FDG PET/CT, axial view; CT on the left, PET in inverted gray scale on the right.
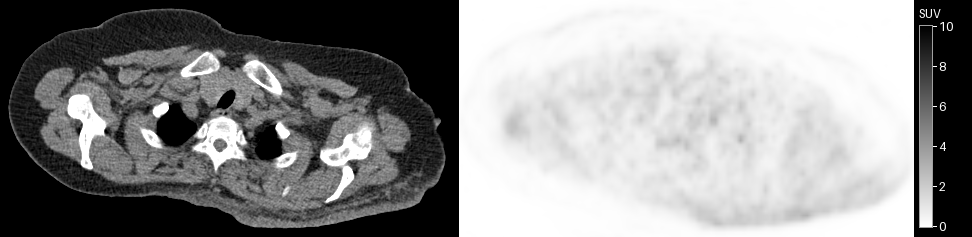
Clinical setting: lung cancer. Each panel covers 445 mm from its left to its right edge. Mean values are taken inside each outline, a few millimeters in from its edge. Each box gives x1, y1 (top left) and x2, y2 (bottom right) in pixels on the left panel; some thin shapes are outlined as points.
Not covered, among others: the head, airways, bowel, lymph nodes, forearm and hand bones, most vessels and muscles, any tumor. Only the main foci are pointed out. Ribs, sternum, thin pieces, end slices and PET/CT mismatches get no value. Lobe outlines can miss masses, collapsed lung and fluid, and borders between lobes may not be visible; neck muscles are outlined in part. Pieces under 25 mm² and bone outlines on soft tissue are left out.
Lower neck and top of the chest.
Left upper lobe at x1=257 y1=128 x2=279 y2=158. Right upper lobe at x1=158 y1=107 x2=194 y2=143. Left thyroid lobe x1=230 y1=76 x2=253 y2=109: SUVmean 1.4. The right thyroid lobe is at x1=208 y1=76 x2=229 y2=103, SUVmean 1.6. Left deep back muscles, x1=220 y1=160 x2=251 y2=187, SUVmean 1.1. The right deep back muscles are at x1=181 y1=153 x2=211 y2=178, SUVmean 0.8. The left clavicle is at x1=244 y1=60 x2=281 y2=94, SUVmean 1.2. Right clavicle x1=181 y1=53 x2=218 y2=76: SUVmean 1.7. Left humerus: x1=352 y1=126 x2=371 y2=143. The left scapula is at outline 349,134 354,134 364,144 371,144 371,147 365,157 349,163 352,179 336,198 327,201 339,184 341,171 329,166 321,154 326,149 338,148, SUVmean 1.2. Right scapula, x1=68 y1=94 x2=105 y2=168, SUVmean 1.2. The vertebra is at outline 212,125 218,128 233,125 236,128 234,143 247,159 229,156 215,169 214,160 207,152 192,150 194,145 203,143, SUVmean 1.6. The right ribs are at x1=154 y1=104 x2=168 y2=116 and x1=198 y1=126 x2=206 y2=137 and x1=143 y1=130 x2=160 y2=147. The left ribs are at x1=275 y1=124 x2=288 y2=138 and x1=238 y1=132 x2=244 y2=143 and x1=275 y1=153 x2=294 y2=167.